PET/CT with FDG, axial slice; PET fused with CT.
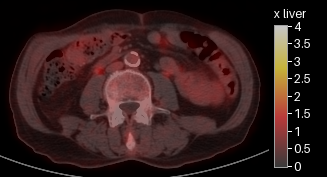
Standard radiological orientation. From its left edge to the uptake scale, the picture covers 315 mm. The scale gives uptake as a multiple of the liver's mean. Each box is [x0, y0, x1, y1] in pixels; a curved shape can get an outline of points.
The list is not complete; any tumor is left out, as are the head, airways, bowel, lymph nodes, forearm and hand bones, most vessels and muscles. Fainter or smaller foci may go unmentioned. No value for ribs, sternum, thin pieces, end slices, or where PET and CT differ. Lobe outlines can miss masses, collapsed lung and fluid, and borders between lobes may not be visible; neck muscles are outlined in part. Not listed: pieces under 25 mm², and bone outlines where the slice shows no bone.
Abdomen.
Outlined structures:
Aorta: [124, 51, 139, 66]
IVC: [106, 62, 122, 71]
Left paraspinal muscles: [137, 119, 185, 155]; about 0.3 x liver
Right paraspinal muscles: [78, 124, 124, 155]; about 0.3 x liver
Left psoas muscle: [152, 74, 176, 109]; about 0.2 x liver
Right psoas muscle: [82, 76, 102, 113]; about 0.3 x liver
Vertebrae (parts of two levels): [101, 70, 168, 126] and [134, 114, 144, 122] and [115, 115, 123, 124] and [90, 115, 98, 118] and [126, 135, 134, 148]; about 0.7 x liver